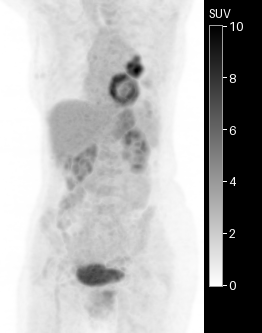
FDG PET of the trunk, maximum intensity projection, left anterior oblique view, rotated 35°, shoulders to thighs, in inverted gray scale.
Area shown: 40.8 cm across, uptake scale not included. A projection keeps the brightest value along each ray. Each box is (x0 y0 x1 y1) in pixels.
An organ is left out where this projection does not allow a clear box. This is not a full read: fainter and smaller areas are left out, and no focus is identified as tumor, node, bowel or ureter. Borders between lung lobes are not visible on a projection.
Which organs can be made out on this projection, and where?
Heart (78 64 139 113): peak SUV 8.5 in this picture. The liver is at (46 100 139 171), projected value about SUV 3.1. The left kidney is at (116 124 152 177), peak SUV 6.3 in this picture. The right kidney is at (63 139 100 186), peak SUV 5.6 in this picture. Urinary bladder, (73 262 125 287), peak SUV 7.6 in this picture.
Focal uptake in the chest, left of the midline, at (124 55 144 78): peak above SUV 10, the top of the scale.